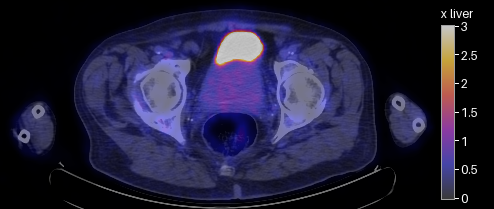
PET/CT with FDG, transverse slice; fused image.
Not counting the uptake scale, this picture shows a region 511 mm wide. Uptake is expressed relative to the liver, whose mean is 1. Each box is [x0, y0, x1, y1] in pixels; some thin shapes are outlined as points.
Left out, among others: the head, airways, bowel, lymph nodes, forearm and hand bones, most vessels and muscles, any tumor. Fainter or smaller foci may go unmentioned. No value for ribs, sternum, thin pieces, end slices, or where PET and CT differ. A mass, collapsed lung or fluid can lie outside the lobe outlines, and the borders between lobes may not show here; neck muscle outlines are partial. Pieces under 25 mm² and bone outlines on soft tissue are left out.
Pelvic level.
Outlined structures:
- Urinary bladder: [201, 32, 261, 101]; peak above 3 times the liver's mean, the top of the scale
- Left external iliac or femoral artery: [288, 45, 296, 53]
- Right external iliac or femoral artery: [154, 46, 161, 53]
- Left external iliac or femoral vein: [279, 49, 288, 58]
- Right external iliac or femoral vein: [162, 50, 172, 57]
- Left gluteus maximus: outline 354,119 355,137 346,150 278,177 258,180 248,176 250,168 277,151; mean uptake 0.2 times the liver's
- Right gluteus maximus: [108, 129, 210, 186]; mean uptake 0.3 times the liver's
- Left gluteus medius: [332, 68, 359, 125]; mean uptake 0.2 times the liver's
- Right gluteus medius: [84, 72, 117, 125]; mean uptake 0.3 times the liver's
- Left gluteus minimus: [324, 66, 342, 118]; mean uptake 0.3 times the liver's
- Right gluteus minimus: [110, 68, 135, 122]
- Left iliopsoas: [299, 43, 329, 65]; mean uptake 0.3 times the liver's
- Right iliopsoas: [126, 47, 151, 66]; mean uptake 0.3 times the liver's
- Left hip bone around the acetabulum: [273, 60, 324, 142]; mean uptake 0.4 times the liver's
- Right hip bone around the acetabulum: [137, 60, 188, 142]; mean uptake 0.5 times the liver's
- Coccyx or lowest sacrum: [221, 166, 230, 174]
- Left femur: [284, 74, 324, 113]; mean uptake 0.2 times the liver's
- Right femur: [140, 72, 179, 111]; mean uptake 0.2 times the liver's
On PET there is increased uptake at [215, 31, 262, 64], in or next to the urinary bladder (peak above 3 times the liver's mean, the top of the scale).